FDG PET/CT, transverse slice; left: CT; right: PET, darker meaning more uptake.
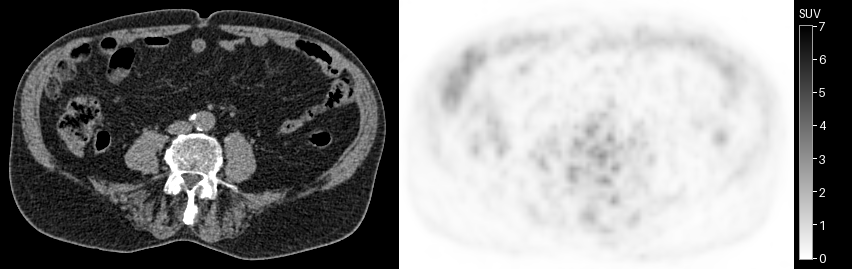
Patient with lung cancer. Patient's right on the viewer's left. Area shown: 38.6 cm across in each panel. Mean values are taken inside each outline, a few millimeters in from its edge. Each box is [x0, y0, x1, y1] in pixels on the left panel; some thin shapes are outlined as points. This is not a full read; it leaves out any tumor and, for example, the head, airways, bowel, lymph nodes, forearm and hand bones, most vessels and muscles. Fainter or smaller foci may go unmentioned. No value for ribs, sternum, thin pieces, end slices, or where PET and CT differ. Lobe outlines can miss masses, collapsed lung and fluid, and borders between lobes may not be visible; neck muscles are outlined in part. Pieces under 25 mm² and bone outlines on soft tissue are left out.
The slice passes through the abdomen.
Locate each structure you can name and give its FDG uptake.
Outlined structures:
Aorta: [194, 112, 214, 129]; SUVmean 1.1
Inferior vena cava: [169, 121, 191, 134]
Left deep back muscles: [198, 196, 248, 240]; SUVmean 0.7
Right deep back muscles: [127, 193, 182, 235]; SUVmean 0.6
Left psoas: [224, 133, 253, 180]; SUVmean 0.9
Right psoas: [129, 132, 163, 172]; SUVmean 1.1
Vertebrae (parts of two levels): [164, 135, 236, 198] and [174, 185, 179, 194] and [183, 189, 196, 223] and [201, 190, 208, 197]; SUVmean 1.6